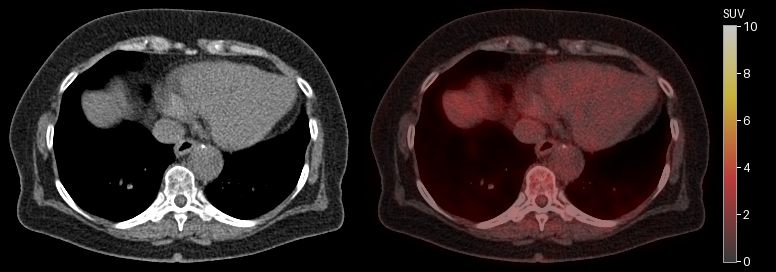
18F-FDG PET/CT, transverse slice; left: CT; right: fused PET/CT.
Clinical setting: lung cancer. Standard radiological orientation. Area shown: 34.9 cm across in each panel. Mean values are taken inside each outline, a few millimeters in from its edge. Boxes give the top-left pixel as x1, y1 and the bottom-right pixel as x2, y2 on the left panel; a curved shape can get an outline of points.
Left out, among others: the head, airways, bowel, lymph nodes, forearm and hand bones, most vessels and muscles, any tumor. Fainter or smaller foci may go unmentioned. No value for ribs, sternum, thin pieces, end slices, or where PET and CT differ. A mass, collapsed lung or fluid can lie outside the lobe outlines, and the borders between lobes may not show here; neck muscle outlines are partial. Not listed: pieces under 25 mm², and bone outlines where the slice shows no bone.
Lower chest and upper abdomen.
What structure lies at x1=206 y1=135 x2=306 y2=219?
Left lower lobe, SUVmean 0.5.
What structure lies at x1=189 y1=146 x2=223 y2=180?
Aorta, SUVmean 1.4.
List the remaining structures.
Left ventricle: x1=220 y1=81 x2=290 y2=134; SUVmean 1.4
Right middle lobe: outline 117,50 137,52 140,56 131,65 123,63 110,71 99,85 87,85 77,93 64,96 78,75
Liver: x1=81 y1=84 x2=129 y2=128; SUVmean 2.0
Right ribs: x1=61 y1=72 x2=77 y2=89 and x1=47 y1=124 x2=52 y2=148 and x1=55 y1=180 x2=89 y2=217 and outline 161,193 163,200 148,219 125,228 114,226 140,215 156,201
Inferior vena cava: x1=152 y1=118 x2=185 y2=142; SUVmean 1.6
Myocardium: outline 267,74 280,75 294,84 296,97 293,105 256,142 245,146 226,146 218,142 207,123 207,109 235,84; SUVmean 1.3
Right atrium: x1=157 y1=87 x2=197 y2=120; SUVmean 1.5
Right ventricle: x1=178 y1=61 x2=266 y2=111; SUVmean 1.5
Vertebrae (parts of two levels): x1=150 y1=166 x2=211 y2=222 and x1=175 y1=215 x2=185 y2=230; SUVmean 2.1
Left ribs: x1=297 y1=78 x2=311 y2=94 and x1=309 y1=118 x2=316 y2=137 and x1=294 y1=163 x2=308 y2=196 and outline 199,192 217,211 239,220 257,222 254,225 239,226 219,220 212,216 198,199
Left deep back muscles: x1=184 y1=217 x2=229 y2=239; SUVmean 1.2
Right lower lobe: x1=53 y1=94 x2=174 y2=220; SUVmean 0.6
Left upper lobe: x1=283 y1=112 x2=310 y2=142
Right deep back muscles: x1=135 y1=217 x2=176 y2=237; SUVmean 1.3